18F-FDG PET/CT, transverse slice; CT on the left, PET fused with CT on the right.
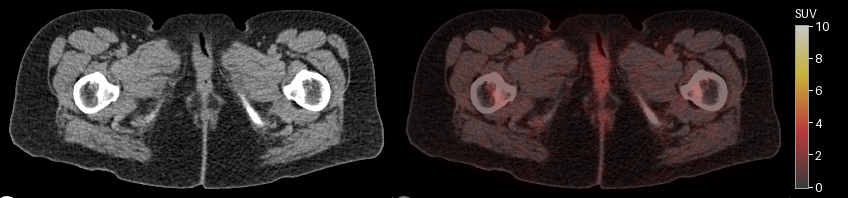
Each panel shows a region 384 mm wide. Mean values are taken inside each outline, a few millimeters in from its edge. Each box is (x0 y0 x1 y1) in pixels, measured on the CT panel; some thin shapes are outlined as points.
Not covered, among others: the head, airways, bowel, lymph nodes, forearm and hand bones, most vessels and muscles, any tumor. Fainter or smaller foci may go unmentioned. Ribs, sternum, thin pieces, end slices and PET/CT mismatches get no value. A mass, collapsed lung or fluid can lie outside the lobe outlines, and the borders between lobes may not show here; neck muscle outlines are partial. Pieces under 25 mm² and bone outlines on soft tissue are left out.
Pelvis.
Outlined structures:
Left gluteus maximus: (266 118 340 163); SUVmean about 0.7
Right gluteus maximus: (61 118 148 158); SUVmean about 0.6
Left iliopsoas: (289 62 300 72)
Left inferior pubic (ischiopubic) ramus and ischium: (241 96 262 124)
Left femur: (284 70 329 110); SUVmean about 0.8
Right femur: (73 72 118 113); SUVmean about 0.9